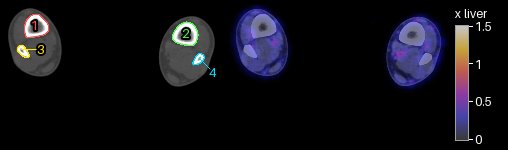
FDG PET/CT, axial slice (bone window); CT on the left, PET fused with CT on the right.
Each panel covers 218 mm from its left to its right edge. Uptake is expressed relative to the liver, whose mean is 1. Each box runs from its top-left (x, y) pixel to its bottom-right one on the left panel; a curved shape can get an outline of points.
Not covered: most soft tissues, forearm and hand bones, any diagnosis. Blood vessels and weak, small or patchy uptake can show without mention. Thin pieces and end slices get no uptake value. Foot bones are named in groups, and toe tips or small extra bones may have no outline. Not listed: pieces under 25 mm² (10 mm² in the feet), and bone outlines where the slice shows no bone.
Lower legs.
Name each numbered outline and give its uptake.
1: right tibia, mean uptake 0.1 times the liver's
2: left tibia, mean uptake 0.1 times the liver's
3: right fibula
4: left fibula